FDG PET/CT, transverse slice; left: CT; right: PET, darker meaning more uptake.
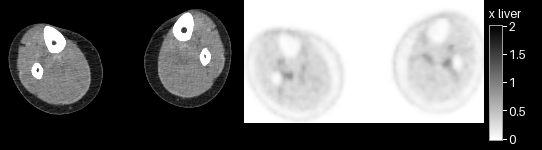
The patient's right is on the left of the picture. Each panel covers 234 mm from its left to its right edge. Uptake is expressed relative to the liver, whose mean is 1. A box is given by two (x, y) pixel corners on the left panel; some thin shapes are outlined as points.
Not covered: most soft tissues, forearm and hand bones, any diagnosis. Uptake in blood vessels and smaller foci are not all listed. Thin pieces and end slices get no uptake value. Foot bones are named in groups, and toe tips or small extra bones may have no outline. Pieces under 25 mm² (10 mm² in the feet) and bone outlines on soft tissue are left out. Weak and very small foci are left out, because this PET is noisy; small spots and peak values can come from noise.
The slice passes through the lower legs.
The left fibula is at (199, 48)-(210, 65). Right fibula at (31, 63)-(42, 79). The left tibia is at (173, 13)-(193, 41), mean uptake 0.2 times the liver's. Right tibia (43, 26)-(65, 53): mean uptake 0.2 times the liver's.